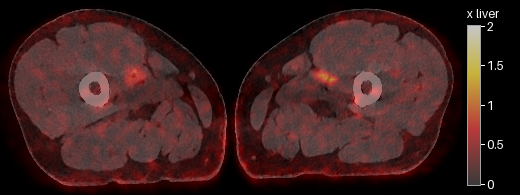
18F-FDG PET/CT, axial view; fused image.
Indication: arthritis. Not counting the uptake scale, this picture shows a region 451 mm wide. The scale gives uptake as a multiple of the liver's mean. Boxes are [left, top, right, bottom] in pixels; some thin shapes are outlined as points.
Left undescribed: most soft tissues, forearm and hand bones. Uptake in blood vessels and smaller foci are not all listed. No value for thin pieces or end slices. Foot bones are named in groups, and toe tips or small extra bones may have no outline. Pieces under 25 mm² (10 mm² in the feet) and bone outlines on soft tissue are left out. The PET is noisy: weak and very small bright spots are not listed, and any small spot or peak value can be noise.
The slice passes through the thighs.
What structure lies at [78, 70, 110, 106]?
Right femur, mean uptake 0.2 times the liver's.
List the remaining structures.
Left femur: [353, 70, 383, 106]; mean uptake 0.3 times the liver's